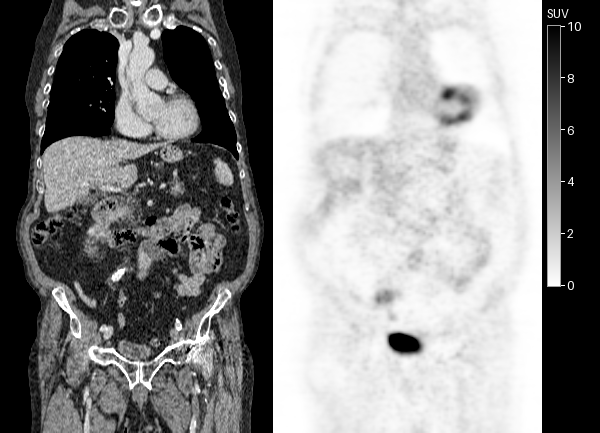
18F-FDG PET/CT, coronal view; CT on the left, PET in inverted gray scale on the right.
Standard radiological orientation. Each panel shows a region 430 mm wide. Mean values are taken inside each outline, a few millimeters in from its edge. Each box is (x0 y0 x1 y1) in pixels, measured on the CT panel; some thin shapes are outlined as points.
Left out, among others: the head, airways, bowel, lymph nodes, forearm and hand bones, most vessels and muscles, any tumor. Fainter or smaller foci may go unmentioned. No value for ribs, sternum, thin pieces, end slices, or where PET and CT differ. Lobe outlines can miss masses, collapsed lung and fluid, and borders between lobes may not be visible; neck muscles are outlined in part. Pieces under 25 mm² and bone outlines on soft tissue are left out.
The plane lies in the middle of the trunk.
Urinary bladder (118 339 149 359): peak over SUV 10, where the scale ends. Gallbladder (78 193 96 205): SUVmean about 1.0. Right kidney: (89 229 93 231). The liver is at (42 137 165 211), SUVmean about 1.9. Left lower lobe (193 99 236 158): SUVmean about 0.1. Right lower lobe (40 112 109 153): SUVmean about 0.3. Right middle lobe (48 92 114 126): SUVmean about 0.3. The left upper lobe is at (162 26 223 106), SUVmean about 0.2. Right upper lobe (50 30 117 96): SUVmean about 0.3. Pancreas, (115 199 136 220) and (168 178 183 196), SUVmean about 1.3. The spleen is at (214 159 232 185), SUVmean about 1.0. The stomach is at (160 144 182 162), SUVmean about 1.8. Myocardium outline 171,96 189,97 194,101 199,114 199,125 194,134 182,140 164,140 156,136 152,128 153,124 166,135 178,135 186,131 192,123 192,116 185,104 181,102 164,104 165,99: SUVmean about 3.1. The right atrium is at (113 97 149 138), SUVmean about 1.3. Left ventricle, (151 103 191 134), SUVmean about 3.1. Aorta, (127 45 159 117), SUVmean about 1.8. Left iliac artery at (174 321 180 329). The right iliac artery is at (112 268 124 280). Right external iliac artery at (99 324 106 331). Left external iliac or femoral vein: (170 328 177 340). Right external iliac or femoral vein at (102 326 112 340). Portal and splenic vein at (98 184 122 192) and (159 184 165 188). Pulmonary artery (145 69 166 89): SUVmean about 2.0. Left gluteus minimus at (216 322 223 333). The right gluteus minimus is at (56 317 61 333). The left iliopsoas is at outline 211,296 215,298 214,303 202,317 194,336 181,335 187,319 205,306 and (200 354 211 376), SUVmean about 1.0. Right iliopsoas (71 307 97 346) and (66 364 86 385): SUVmean about 0.9. Left hip bone, outline 220,289 227,289 230,295 218,312 214,312 211,315 208,338 205,342 195,342 192,345 196,349 192,359 180,361 179,363 164,361 151,377 149,381 150,389 148,389 140,381 141,362 152,360 165,347 175,343 178,339 191,339 194,341 199,324 214,305, SUVmean about 0.8. Right pubic bone outline 93,345 102,349 114,349 127,360 136,362 138,380 133,387 129,387 126,375 118,366 112,363 102,365 92,359 89,349: SUVmean about 0.8. Right ilium, outline 56,287 63,289 65,301 80,324 79,336 74,336 71,333 70,313 58,305 56,298 52,295 52,291, SUVmean about 1.1. Left clavicle (144 6 161 25): SUVmean about 1.0. The right clavicle is at (110 7 125 25), SUVmean about 1.2. The right ribs are at (92 21 104 25) and (70 28 79 33) and (54 49 61 55) and (48 67 53 74) and (43 84 49 93) and (42 99 48 108) and (38 126 44 136) and (37 159 40 166) and (37 180 39 188). Left ribs: (170 21 177 29) and (193 26 201 31) and (207 37 214 46) and (215 62 220 68) and (219 77 225 85) and (223 86 228 98) and (228 111 234 121) and (237 142 241 151) and (239 171 243 177).
There is also increased uptake at (103 291 117 303) (peak SUV 5.3 in this picture), outside the named organs.